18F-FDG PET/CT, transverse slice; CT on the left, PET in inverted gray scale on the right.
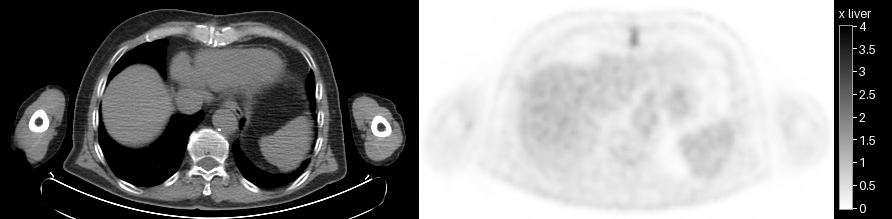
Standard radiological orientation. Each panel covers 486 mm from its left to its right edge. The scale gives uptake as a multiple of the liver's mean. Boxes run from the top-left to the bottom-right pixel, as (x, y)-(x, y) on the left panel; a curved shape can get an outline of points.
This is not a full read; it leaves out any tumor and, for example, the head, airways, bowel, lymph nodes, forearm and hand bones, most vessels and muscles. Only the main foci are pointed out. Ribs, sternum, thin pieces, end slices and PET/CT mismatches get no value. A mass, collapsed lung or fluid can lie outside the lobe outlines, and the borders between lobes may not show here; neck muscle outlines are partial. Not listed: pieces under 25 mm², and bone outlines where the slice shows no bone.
Level of the lung bases and upper abdomen.
Outlined structures:
- Liver: (103, 66)-(172, 141); here 0.9 times the whole liver's mean
- Left lower lobe: outline (236, 141) (244, 158) (263, 172) (289, 174) (307, 159) (308, 163) (297, 176) (285, 184) (264, 188) (248, 180) (237, 166) (232, 150) and (309, 98)-(315, 112) and (240, 119)-(244, 126)
- Right lower lobe: (99, 112)-(203, 186); mean uptake 0.5 times the liver's
- Right middle lobe: (109, 40)-(166, 77); mean uptake 0.2 times the liver's
- Left upper lobe: (307, 72)-(314, 98)
- Spleen: (261, 117)-(309, 167); mean uptake 0.8 times the liver's
- Myocardium: (237, 53)-(283, 91)
- Right atrium: (172, 58)-(204, 93)
- Right ventricle: (194, 48)-(265, 88); mean uptake 0.6 times the liver's
- Aorta: (212, 109)-(238, 134); mean uptake 0.7 times the liver's
- Inferior vena cava: (176, 91)-(202, 113); mean uptake 0.8 times the liver's
- Left deep back muscles: (212, 180)-(255, 200); mean uptake 0.3 times the liver's
- Right deep back muscles: (159, 179)-(202, 197); mean uptake 0.4 times the liver's
- Left humerus: (371, 116)-(390, 136); mean uptake 0.2 times the liver's
- Right humerus: (29, 109)-(48, 131); mean uptake 0.3 times the liver's
- Sternum: (207, 29)-(225, 46)
- Vertebrae (parts of two levels): (188, 129)-(227, 163) and (184, 166)-(228, 183) and (203, 183)-(210, 194); mean uptake 0.6 times the liver's
- Right ribs: (138, 37)-(148, 44) and (111, 48)-(124, 62) and (98, 78)-(105, 95) and (93, 111)-(97, 127) and (95, 144)-(102, 160) and (165, 174)-(176, 185) and (119, 181)-(136, 192)
- Left ribs: (300, 49)-(314, 68) and (315, 83)-(321, 99) and (318, 112)-(322, 125) and (315, 138)-(321, 152) and (291, 172)-(308, 188) and (241, 179)-(258, 191)